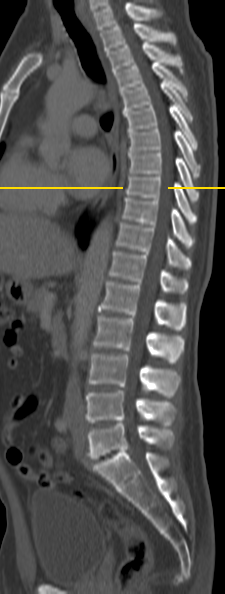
Sagittal CT along the spine; the yellow line, broken over the vertebra, marks the level of the next picture.
The line runs through the body of T9.
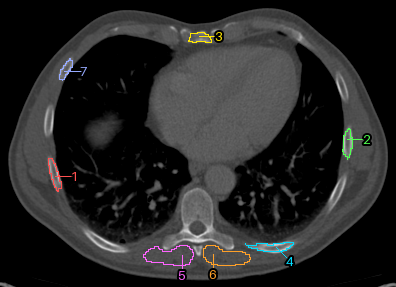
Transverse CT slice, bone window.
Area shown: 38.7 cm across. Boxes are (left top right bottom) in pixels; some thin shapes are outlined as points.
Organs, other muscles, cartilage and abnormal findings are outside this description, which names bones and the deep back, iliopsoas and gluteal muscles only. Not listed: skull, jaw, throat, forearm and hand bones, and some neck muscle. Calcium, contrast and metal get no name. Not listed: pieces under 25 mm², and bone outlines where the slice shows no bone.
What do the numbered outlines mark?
1: right rib 8
2: left rib 7
3: sternum
4: left rib 9
5: right paraspinal muscles
6: left paraspinal muscles
7: right rib 6
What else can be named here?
Part of T8: (193 245 201 254)
T9: (163 188 233 248)
Left rib 5: (302 37 312 47)
Left rib 6: (336 74 347 102)
Left rib 8: (327 175 346 213)
Right rib 7: (45 106 53 136)
Right rib 9: outline 83,229 104,238 106,242 124,246 129,251 111,251 99,247